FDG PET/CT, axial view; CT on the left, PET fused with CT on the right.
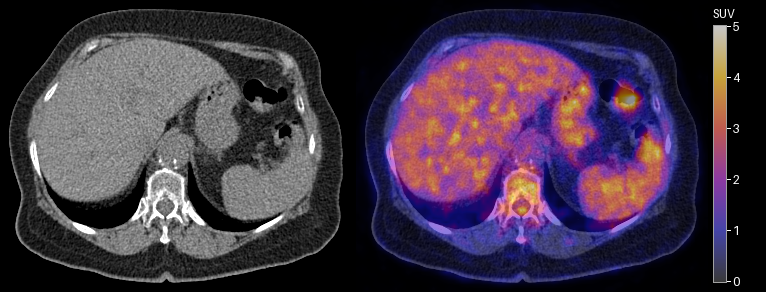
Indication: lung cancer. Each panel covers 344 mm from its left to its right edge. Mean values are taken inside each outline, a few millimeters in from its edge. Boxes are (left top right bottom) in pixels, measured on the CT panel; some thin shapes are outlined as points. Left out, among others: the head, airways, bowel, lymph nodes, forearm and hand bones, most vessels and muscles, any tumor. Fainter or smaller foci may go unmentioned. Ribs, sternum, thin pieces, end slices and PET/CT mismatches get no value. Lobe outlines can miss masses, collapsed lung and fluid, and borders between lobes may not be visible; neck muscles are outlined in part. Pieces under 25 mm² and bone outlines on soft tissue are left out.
Level of the lung bases and upper abdomen.
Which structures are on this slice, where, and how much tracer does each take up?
The liver is at (39 39 227 199), SUVmean 2.7. The left lower lobe is at outline 190,169 196,190 219,213 236,222 261,224 247,230 224,230 205,221 188,192. Right lower lobe outline 142,174 143,188 132,215 110,227 74,221 56,204 50,193 50,189 60,199 77,205 81,203 84,208 113,206 133,193: SUVmean 1.0, well below the liver. The spleen is at (221 148 309 218), SUVmean 3.0, similar to the liver. Stomach (194 77 240 155): SUVmean 3.1, similar to the liver. Aorta, (156 139 187 165), SUVmean 2.0, below the liver. Inferior vena cava at (145 129 155 141). Portal and splenic vein: (254 156 264 168). Left deep back muscles, (171 226 229 255), SUVmean 0.7. The right deep back muscles are at (104 223 158 252), SUVmean 0.9. Vertebrae (parts of two levels) (142 169 187 227) and (161 226 169 242): SUVmean 3.5. Right ribs: (45 85 56 101) and (31 143 39 175) and (132 199 145 219) and (74 223 95 233). The left ribs are at (298 99 303 112) and (310 136 313 153) and (184 202 204 224) and (254 217 280 232).
A focus of increased uptake lies in the lower chest or upper abdomen, left of the midline, at (265 95 279 106); peak above SUV 5, the top of the scale.